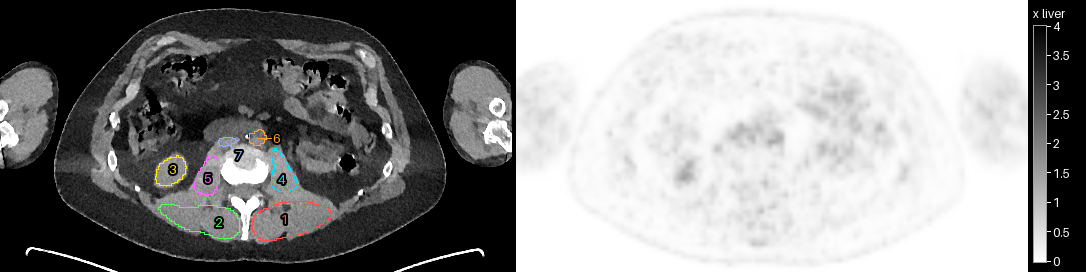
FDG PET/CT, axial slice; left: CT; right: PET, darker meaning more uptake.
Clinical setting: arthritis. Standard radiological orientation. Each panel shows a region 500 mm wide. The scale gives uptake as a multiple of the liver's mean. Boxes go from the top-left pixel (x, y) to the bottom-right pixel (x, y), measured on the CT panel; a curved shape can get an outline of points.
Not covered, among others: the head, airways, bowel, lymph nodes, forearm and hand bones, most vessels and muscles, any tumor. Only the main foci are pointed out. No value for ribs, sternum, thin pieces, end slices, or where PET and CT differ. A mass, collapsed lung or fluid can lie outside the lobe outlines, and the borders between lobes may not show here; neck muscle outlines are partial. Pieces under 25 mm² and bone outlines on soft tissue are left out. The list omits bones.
The slice passes through the abdomen.
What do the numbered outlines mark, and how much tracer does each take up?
1: left paraspinal muscles, about 0.2 x liver
2: right paraspinal muscles, about 0.3 x liver
3: right kidney
4: left psoas muscle, about 0.2 x liver
5: right psoas muscle, about 0.2 x liver
6: aorta
7: IVC